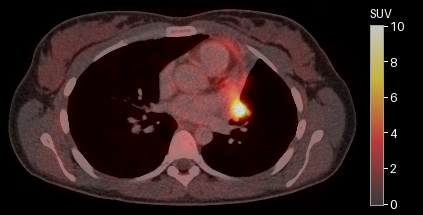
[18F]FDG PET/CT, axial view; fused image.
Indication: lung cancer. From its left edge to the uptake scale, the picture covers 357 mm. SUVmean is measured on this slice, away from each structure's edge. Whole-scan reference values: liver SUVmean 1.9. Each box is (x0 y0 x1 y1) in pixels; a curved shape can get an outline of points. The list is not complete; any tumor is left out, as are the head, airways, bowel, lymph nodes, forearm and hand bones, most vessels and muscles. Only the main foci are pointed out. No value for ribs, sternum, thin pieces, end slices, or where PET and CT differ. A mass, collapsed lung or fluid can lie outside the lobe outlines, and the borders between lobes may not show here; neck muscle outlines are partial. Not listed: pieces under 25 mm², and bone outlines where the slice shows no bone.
Thoracic level.
| Structure | Location | Uptake |
|---|---|---|
| left lower lobe | (202 115 290 175) | SUVmean 0.5, well below the liver |
| right lower lobe | (68 106 176 177) | SUVmean 0.5, well below the liver |
| right middle lobe | (69 66 158 115) | SUVmean 0.5, well below the liver |
| left upper lobe | (248 59 296 140) | SUVmean 0.4, well below the liver |
| right upper lobe | (91 35 205 74) | SUVmean 0.5, well below the liver |
| left atrium | (172 95 216 120) | SUVmean 1.5, below the liver |
| right atrium | (159 62 173 91) | - |
| right ventricle | (194 42 228 74) | SUVmean 1.5, below the liver |
| aorta | (174 64 207 91) and (194 127 213 145) | SUVmean 1.3, below the liver |
| left deep back muscles | (191 176 222 194) | SUVmean 0.9 |
| right deep back muscles | (148 176 181 194) | SUVmean 0.8 |
| left scapula | (287 130 322 185) | - |
| right scapula | (41 133 74 180) | - |
| sternum | (166 26 196 36) | - |
| vertebrae (parts of two levels) | (168 130 198 160) and (169 167 178 172) and (189 167 198 172) and (168 170 198 184) | SUVmean 2.2 |
| right ribs | (94 41 125 60) and (65 79 74 95) and (62 112 68 132) and (72 150 96 177) and (142 156 168 178) | - |
| left ribs | (249 47 276 71) and (292 89 301 111) and (296 121 304 138) and (271 150 291 174) and (197 156 221 175) | - |
There is a focus of increased uptake in the chest, left of the midline, next to the left upper lobe and the left lower lobe (peak above SUV 10, the top of the scale), at (227 96 251 122).